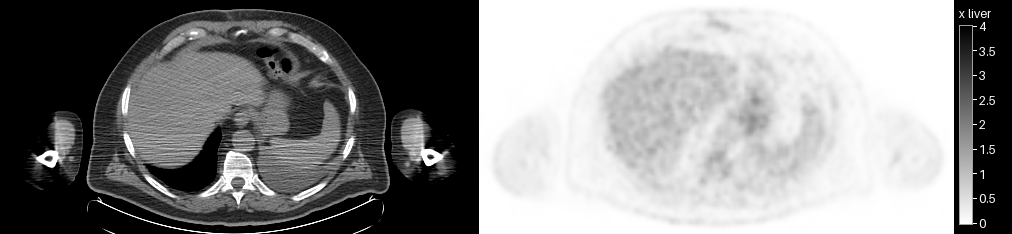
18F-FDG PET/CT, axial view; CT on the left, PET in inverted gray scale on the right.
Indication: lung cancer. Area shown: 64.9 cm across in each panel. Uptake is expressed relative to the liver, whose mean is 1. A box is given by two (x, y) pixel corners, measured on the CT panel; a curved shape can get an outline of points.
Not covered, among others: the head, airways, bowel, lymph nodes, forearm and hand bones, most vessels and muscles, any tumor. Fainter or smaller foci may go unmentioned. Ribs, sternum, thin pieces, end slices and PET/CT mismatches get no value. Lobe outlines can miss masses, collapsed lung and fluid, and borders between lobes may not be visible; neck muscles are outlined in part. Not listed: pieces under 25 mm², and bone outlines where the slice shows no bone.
Lower chest and upper abdomen.
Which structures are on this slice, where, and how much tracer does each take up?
[{"structure": "liver", "location": "(128, 50)-(263, 166)", "uptake": "mean uptake on this slice 0.9 times the whole liver's mean"}, {"structure": "right lower lobe", "location": "(177, 128)-(220, 189)", "uptake": "mean uptake 0.4 times the liver's"}, {"structure": "spleen", "location": "(270, 102)-(340, 173)", "uptake": "mean uptake 0.8 times the liver's"}, {"structure": "stomach", "location": "(255, 90)-(290, 135)", "uptake": "mean uptake 1.4 times the liver's"}, {"structure": "aorta", "location": "(232, 129)-(254, 150)", "uptake": "mean uptake 0.8 times the liver's"}, {"structure": "inferior vena cava", "location": "(213, 110)-(223, 119)"}, {"structure": "left deep back muscles", "location": "(242, 194)-(280, 209)", "uptake": "mean uptake 0.4 times the liver's"}, {"structure": "right deep back muscles", "location": "(191, 195)-(234, 209)", "uptake": "mean uptake 0.4 times the liver's"}, {"structure": "left humerus", "location": "(421, 149)-(442, 165)"}, {"structure": "right humerus", "location": "(37, 151)-(57, 166)"}, {"structure": "vertebrae (parts of two levels)", "location": "(221, 151)-(253, 191) and (232, 192)-(242, 202)", "uptake": "mean uptake 1.0 times the liver's"}, {"structure": "right ribs", "location": "(122, 87)-(129, 114) and (124, 134)-(134, 156) and (145, 176)-(175, 197) and outline (222, 177) (223, 182) (216, 192) (205, 196) (198, 195) (213, 187)"}, {"structure": "left ribs", "location": "(349, 89)-(354, 111) and (344, 138)-(353, 157) and outline (255, 175) (260, 182) (275, 193) (274, 195) (266, 194) (259, 190) (253, 182) (253, 177) and outline (323, 183) (325, 183) (324, 186) (301, 199) (296, 200) (292, 198)"}]